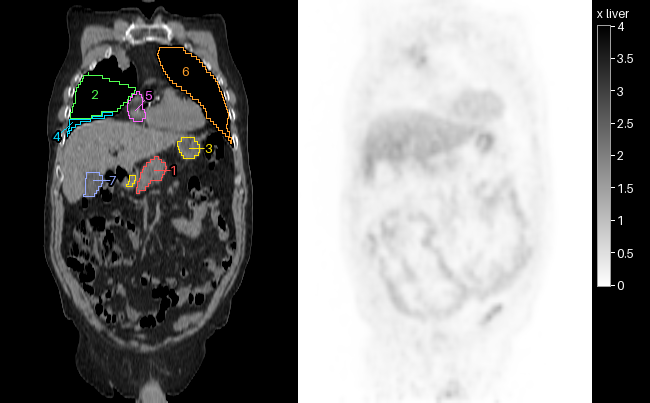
[18F]FDG PET/CT, coronal slice; left: CT; right: PET, darker meaning more uptake.
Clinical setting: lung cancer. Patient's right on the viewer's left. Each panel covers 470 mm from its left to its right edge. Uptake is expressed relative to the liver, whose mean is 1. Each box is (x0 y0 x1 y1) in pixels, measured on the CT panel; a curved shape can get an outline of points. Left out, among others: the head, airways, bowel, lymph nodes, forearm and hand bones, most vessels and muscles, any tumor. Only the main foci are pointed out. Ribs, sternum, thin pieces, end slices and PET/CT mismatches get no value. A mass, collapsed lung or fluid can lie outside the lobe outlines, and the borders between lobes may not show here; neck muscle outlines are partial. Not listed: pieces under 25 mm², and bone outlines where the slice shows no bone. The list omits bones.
The plane lies in the front part of the trunk.
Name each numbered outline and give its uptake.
1: pancreas, mean uptake 0.5 times the liver's
2: right middle lobe, mean uptake 0.2 times the liver's
3: stomach, mean uptake 0.8 times the liver's
4: right lower lobe
5: right atrium, mean uptake 0.4 times the liver's
6: left upper lobe, mean uptake 0.2 times the liver's
7: gallbladder, mean uptake 0.3 times the liver's
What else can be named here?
Liver: (62 119 184 202); mean uptake on this slice 0.9 times the whole liver's mean
Right upper lobe: (89 56 135 86); mean uptake 0.3 times the liver's
Myocardium: (175 100 205 130)
Left ventricle: (183 106 202 124); mean uptake 0.6 times the liver's
Right ventricle: (146 87 189 133); mean uptake 0.6 times the liver's